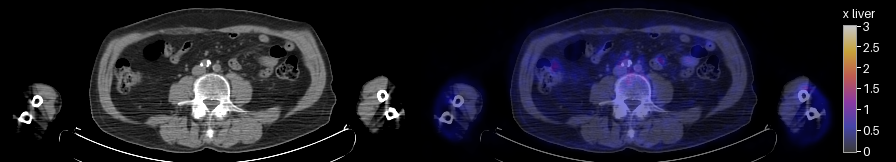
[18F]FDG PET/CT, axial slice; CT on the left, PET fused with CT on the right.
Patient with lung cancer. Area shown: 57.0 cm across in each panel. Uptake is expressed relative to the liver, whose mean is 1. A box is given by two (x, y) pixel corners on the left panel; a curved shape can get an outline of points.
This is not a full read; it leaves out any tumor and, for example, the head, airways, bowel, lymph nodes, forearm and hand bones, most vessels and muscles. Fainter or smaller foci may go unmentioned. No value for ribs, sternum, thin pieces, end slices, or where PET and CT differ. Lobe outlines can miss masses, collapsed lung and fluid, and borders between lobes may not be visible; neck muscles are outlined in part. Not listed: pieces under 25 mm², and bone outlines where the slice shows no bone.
The slice passes through the abdomen.
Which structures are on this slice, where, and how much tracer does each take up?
| Structure | Location | Uptake |
|---|---|---|
| left common iliac artery | (213, 64)-(220, 71) | - |
| right common iliac artery | (200, 60)-(210, 67) | - |
| inferior vena cava | (192, 65)-(204, 74) | - |
| left deep back muscles | (215, 115)-(260, 145) | mean uptake 0.2 times the liver's |
| right deep back muscles | (160, 117)-(203, 146) | mean uptake 0.2 times the liver's |
| left psoas | (229, 74)-(250, 104) | mean uptake 0.3 times the liver's |
| right psoas | (170, 77)-(192, 103) | mean uptake 0.3 times the liver's |
| vertebrae (parts of two levels) | (178, 74)-(243, 117) and (198, 109)-(204, 117) and (214, 111)-(220, 116) and (207, 130)-(212, 136) | mean uptake 0.5 times the liver's |